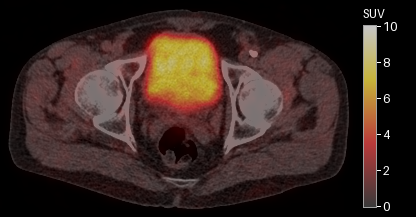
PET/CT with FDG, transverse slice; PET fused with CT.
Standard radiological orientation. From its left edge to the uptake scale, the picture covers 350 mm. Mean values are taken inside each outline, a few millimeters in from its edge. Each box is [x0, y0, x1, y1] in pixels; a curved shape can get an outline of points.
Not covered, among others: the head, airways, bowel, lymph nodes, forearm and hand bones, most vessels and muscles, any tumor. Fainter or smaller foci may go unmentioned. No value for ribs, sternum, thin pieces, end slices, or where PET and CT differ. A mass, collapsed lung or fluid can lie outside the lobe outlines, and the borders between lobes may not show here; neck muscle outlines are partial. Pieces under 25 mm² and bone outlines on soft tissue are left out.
Pelvic level.
Urinary bladder, [141, 31, 221, 112], peak SUV 8.3 in this picture. The left external iliac or femoral artery is at [250, 46, 258, 56]. Right femoral artery: [102, 40, 110, 50]. Left external iliac or femoral vein: [239, 49, 250, 62]. The right femoral vein is at [110, 43, 122, 54]. Left gluteus maximus [205, 137, 329, 190]: SUVmean about 0.6. Right gluteus maximus, [31, 135, 156, 188], SUVmean about 0.6. The left gluteus medius is at [296, 89, 333, 139], SUVmean about 0.7. Right gluteus medius [23, 88, 59, 134]: SUVmean about 0.8. Left gluteus minimus, outline 307,77 313,78 313,93 309,105 290,127 284,127, SUVmean about 0.6. Right gluteus minimus: outline 51,92 53,92 56,104 72,118 76,125 66,124 54,116 48,104. Left iliopsoas, [254, 48, 299, 73], SUVmean about 0.9. Right iliopsoas, [62, 46, 101, 64], SUVmean about 0.9. Left hip bone around the acetabulum [221, 60, 271, 152]: SUVmean about 0.6. Right hip bone around the acetabulum [92, 54, 147, 147]: SUVmean about 0.7. Coccyx or lowest sacrum: [166, 177, 196, 187]. The left femur is at [239, 79, 284, 122], SUVmean about 0.4. The right femur is at [74, 69, 122, 117], SUVmean about 0.5.